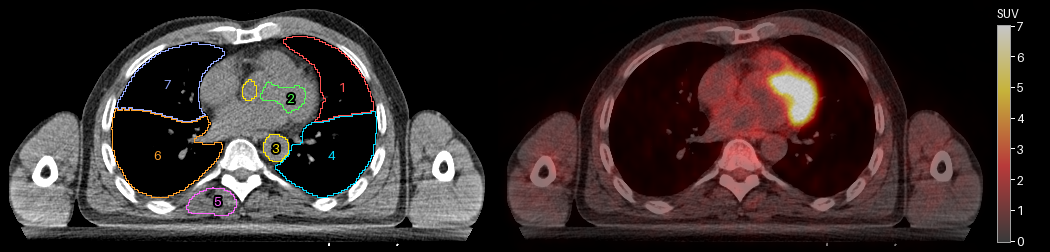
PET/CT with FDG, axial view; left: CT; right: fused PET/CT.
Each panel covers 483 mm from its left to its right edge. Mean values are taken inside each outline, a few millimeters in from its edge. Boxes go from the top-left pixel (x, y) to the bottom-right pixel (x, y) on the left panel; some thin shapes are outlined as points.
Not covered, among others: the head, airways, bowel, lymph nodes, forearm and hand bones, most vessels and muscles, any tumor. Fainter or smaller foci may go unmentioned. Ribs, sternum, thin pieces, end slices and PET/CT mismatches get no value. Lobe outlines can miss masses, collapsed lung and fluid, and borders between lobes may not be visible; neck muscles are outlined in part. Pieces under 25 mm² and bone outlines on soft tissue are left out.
The slice passes through the chest.
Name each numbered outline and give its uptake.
1: left upper lobe, SUVmean about 0.4
2: left ventricle, SUVmean about 3.8
3: aorta, SUVmean about 1.2
4: left lower lobe, SUVmean about 0.5
5: right deep back muscles, SUVmean about 0.6
6: right lower lobe, SUVmean about 0.4
7: right middle lobe, SUVmean about 0.5
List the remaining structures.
Myocardium: (268, 71) to (319, 121); over SUV 7, where the scale ends
Left atrium: (214, 101) to (287, 135); SUVmean about 1.3
Right atrium: (200, 61) to (239, 106); SUVmean about 1.4
Right ventricle: (245, 50) to (296, 75); SUVmean about 1.9
Left deep back muscles: (248, 190) to (294, 215); SUVmean about 0.7
Left humerus: (433, 151) to (453, 181); SUVmean about 0.5
Right humerus: (32, 156) to (57, 187); SUVmean about 0.6
Sternum: (233, 27) to (261, 43)
Vertebrae (parts of two levels): (222, 139) to (261, 170) and (249, 176) to (258, 180) and (222, 177) to (261, 200); SUVmean about 1.8
Right ribs: (126, 47) to (162, 76) and (103, 101) to (114, 130) and (103, 145) to (114, 172) and (195, 164) to (221, 188) and (117, 179) to (136, 201) and (149, 202) to (174, 212)
Left ribs: (342, 48) to (368, 80) and (377, 105) to (385, 133) and (371, 150) to (384, 175) and (262, 165) to (292, 190) and (348, 179) to (365, 201) and (312, 199) to (335, 209)